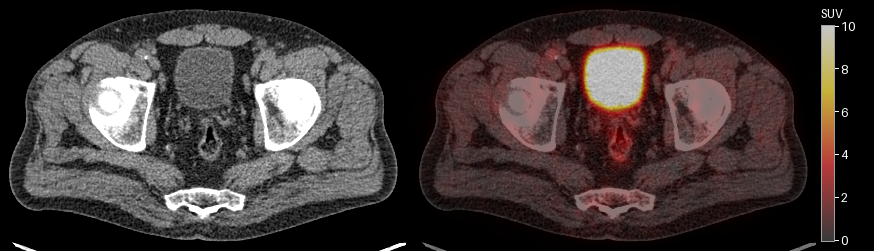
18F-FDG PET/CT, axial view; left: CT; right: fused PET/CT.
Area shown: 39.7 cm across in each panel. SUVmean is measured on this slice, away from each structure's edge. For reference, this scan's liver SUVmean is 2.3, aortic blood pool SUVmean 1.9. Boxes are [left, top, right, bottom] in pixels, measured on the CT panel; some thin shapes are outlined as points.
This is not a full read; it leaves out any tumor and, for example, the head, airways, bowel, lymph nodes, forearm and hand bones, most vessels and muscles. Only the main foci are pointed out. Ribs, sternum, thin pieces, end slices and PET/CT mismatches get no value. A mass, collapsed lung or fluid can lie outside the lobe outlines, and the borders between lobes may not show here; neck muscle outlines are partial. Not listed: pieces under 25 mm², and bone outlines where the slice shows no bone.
Pelvis.
| Structure | Location | Uptake |
|---|---|---|
| urinary bladder | [174, 47, 233, 108] | peak above SUV 10, the top of the scale |
| left external iliac or femoral artery | [260, 50, 276, 60] | - |
| right external iliac or femoral artery | [135, 49, 148, 59] | - |
| left external iliac or femoral vein | [251, 60, 260, 75] | - |
| right external iliac or femoral vein | [149, 56, 159, 69] | - |
| left gluteus maximus | [246, 168, 379, 219] | SUVmean 0.4 |
| right gluteus maximus | [26, 165, 164, 224] | SUVmean 0.5 |
| left gluteus medius | [302, 85, 371, 170] | SUVmean 0.7 |
| right gluteus medius | [35, 89, 73, 161] | SUVmean 0.8 |
| left gluteus minimus | outline 334,77 341,77 344,82 336,118 324,135 302,145 302,140 322,115 | SUVmean 0.7 |
| right gluteus minimus | [66, 99, 105, 144] | SUVmean 0.8 |
| left iliopsoas | [263, 49, 328, 76] | SUVmean 0.9 |
| right iliopsoas | [85, 45, 144, 75] | SUVmean 0.8 |
| left ilium and acetabulum | [255, 79, 319, 150] | SUVmean 0.9 |
| right ilium and acetabulum | [92, 77, 154, 152] | SUVmean 0.9 |
| sacrum | [165, 188, 244, 218] | SUVmean 1.1 |
| right femur | [93, 87, 120, 114] | - |